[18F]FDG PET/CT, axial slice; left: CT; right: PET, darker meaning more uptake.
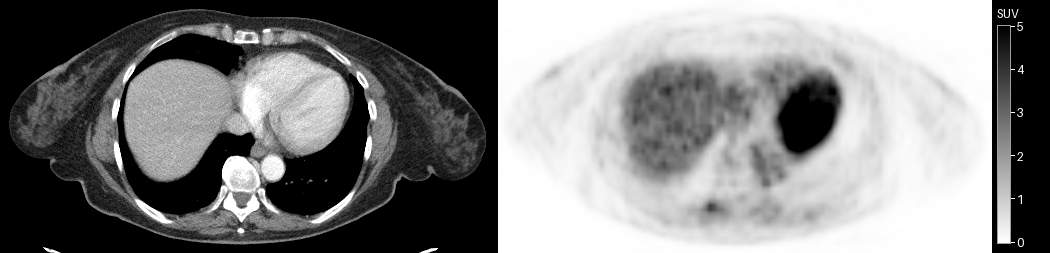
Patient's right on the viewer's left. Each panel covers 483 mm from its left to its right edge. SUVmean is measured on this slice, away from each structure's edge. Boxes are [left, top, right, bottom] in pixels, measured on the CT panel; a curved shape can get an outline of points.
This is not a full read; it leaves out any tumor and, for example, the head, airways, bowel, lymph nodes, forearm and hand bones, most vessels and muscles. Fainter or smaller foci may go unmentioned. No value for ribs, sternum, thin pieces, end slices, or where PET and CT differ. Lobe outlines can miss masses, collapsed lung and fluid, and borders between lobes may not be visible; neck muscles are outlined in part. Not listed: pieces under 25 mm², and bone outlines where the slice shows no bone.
Lower chest and upper abdomen.
Liver [123, 59, 230, 178]: mean SUV 2.9. Lower lobe of the left lung [266, 127, 365, 214]: mean SUV 0.8, well below the liver. Lower lobe of the right lung outline 122,101 125,146 136,166 157,182 178,181 188,175 220,134 248,134 253,143 247,155 233,153 225,159 221,167 221,183 215,197 207,204 184,214 163,212 140,198 126,175 117,121: mean SUV 0.9, well below the liver. The middle lobe of the right lung is at [134, 34, 241, 73], mean SUV 0.7, well below the liver. Upper lobe of the left lung: [346, 76, 369, 127]. The heart muscle is at outline 323,70 336,71 349,85 349,112 338,135 330,143 319,149 299,152 288,147 277,132 273,110 294,85 309,74, mean SUV 4.1, above the liver. Right atrium [236, 79, 267, 127]: mean SUV 2.1, below the liver. The left ventricle is at [282, 78, 342, 140], above the display maximum of SUV 5. The right ventricle is at [246, 53, 327, 109], mean SUV 2.2, below the liver. The aorta is at [262, 154, 284, 181], mean SUV 2.4, below the liver. The IVC is at [225, 114, 248, 133], mean SUV 2.1, below the liver. The left paraspinal muscles are at [246, 213, 292, 229], mean SUV 1.4. The right paraspinal muscles are at [199, 211, 235, 229], mean SUV 1.5. The sternum is at [234, 32, 259, 42]. Vertebrae (parts of two levels): [222, 156, 258, 184] and [225, 195, 235, 203] and [248, 198, 258, 204] and [223, 202, 258, 220]. Right ribs at [151, 36, 170, 49] and [123, 65, 133, 83] and [112, 101, 119, 118] and [114, 142, 121, 170] and [207, 186, 225, 212] and [137, 201, 173, 223]. Left ribs at [328, 47, 349, 63] and [357, 73, 367, 87] and [368, 101, 375, 118] and [365, 138, 370, 160] and [259, 189, 278, 212] and [309, 193, 353, 223].